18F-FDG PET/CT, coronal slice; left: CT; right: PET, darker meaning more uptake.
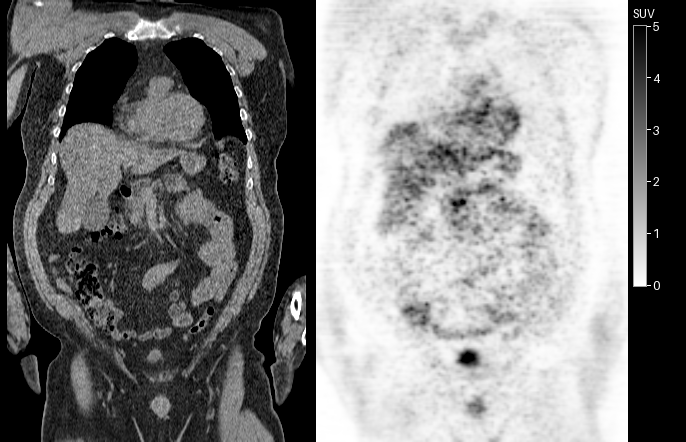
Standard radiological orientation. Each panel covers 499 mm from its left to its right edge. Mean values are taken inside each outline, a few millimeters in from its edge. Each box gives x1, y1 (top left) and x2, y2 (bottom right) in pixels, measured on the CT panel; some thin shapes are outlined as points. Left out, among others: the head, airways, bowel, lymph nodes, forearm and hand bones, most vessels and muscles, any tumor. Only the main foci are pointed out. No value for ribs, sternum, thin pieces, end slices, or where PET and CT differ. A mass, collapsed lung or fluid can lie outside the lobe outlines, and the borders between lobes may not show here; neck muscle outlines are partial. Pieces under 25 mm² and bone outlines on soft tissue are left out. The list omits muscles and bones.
The plane lies in the middle of the trunk.
Urinary bladder at x1=147 y1=350 x2=160 y2=360. The gallbladder is at x1=82 y1=195 x2=107 y2=229, SUVmean 1.6, below the liver. Liver x1=56 y1=124 x2=184 y2=233: SUVmean 2.2. Right middle lobe, x1=61 y1=90 x2=120 y2=138, SUVmean 0.5, well below the liver. The left upper lobe is at x1=164 y1=39 x2=246 y2=143, SUVmean 0.5, well below the liver. Right upper lobe x1=70 y1=39 x2=135 y2=96: SUVmean 0.4, well below the liver. Pancreas outline 173,174 174,176 175,174 181,174 181,177 187,182 185,184 189,187 189,190 179,190 178,192 176,190 173,192 172,190 167,190 165,186 164,188 157,186 153,191 154,194 152,194 149,188 148,198 142,208 140,224 130,222 131,208 127,204 135,196 136,191 139,191 145,185 150,185 157,178 170,180: SUVmean 2.2 away from the focus, similar to the liver. The stomach is at x1=180 y1=154 x2=205 y2=175, SUVmean 2.2; within 1 cm of its outline or inside it: peak SUV 4.6 in this picture. Myocardium x1=157 y1=92 x2=204 y2=141: SUVmean 2.4, similar to the liver. Right atrium at x1=119 y1=107 x2=134 y2=132 and x1=118 y1=94 x2=125 y2=104. The left ventricle is at x1=168 y1=97 x2=198 y2=134, SUVmean 2.4, similar to the liver. Right ventricle x1=131 y1=81 x2=171 y2=143: SUVmean 2.1, similar to the liver. The portal and splenic vein is at x1=149 y1=189 x2=154 y2=199 and x1=124 y1=165 x2=128 y2=168. Pulmonary artery at x1=153 y1=77 x2=171 y2=83.
A focus of increased uptake lies at the edge of the pancreas, at x1=136 y1=199 x2=148 y2=205; peak above SUV 5, the top of the scale.